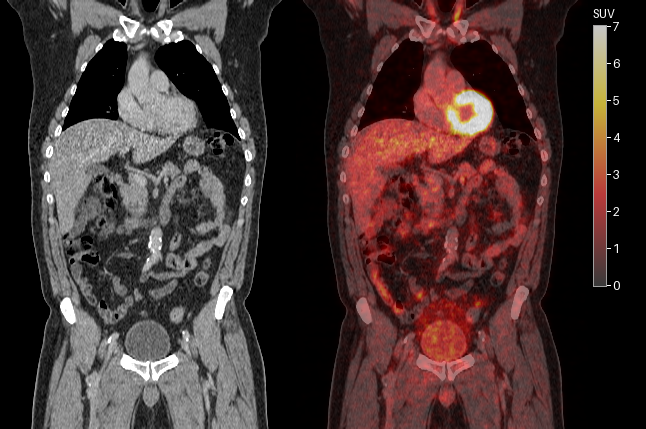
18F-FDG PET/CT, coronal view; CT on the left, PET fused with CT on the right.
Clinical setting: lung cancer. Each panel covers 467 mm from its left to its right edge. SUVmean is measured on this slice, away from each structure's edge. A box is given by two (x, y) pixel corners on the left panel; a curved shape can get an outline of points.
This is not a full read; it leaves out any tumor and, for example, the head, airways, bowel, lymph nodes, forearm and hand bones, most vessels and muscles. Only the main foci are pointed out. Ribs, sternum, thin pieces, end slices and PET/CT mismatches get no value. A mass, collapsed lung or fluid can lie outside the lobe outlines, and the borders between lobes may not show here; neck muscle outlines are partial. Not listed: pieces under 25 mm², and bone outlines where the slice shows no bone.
The plane lies in the middle of the trunk.
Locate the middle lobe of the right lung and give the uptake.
At (64, 90)-(118, 123); mean SUV 0.5.
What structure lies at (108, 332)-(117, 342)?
Right external iliac or femoral artery.
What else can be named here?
Upper lobe of the left lung: (156, 41)-(230, 126); mean SUV 0.4
Right iliopsoas muscle: (73, 311)-(101, 372); mean SUV 0.9
Left external iliac or femoral vein: (180, 337)-(189, 353)
Left iliopsoas muscle: (193, 296)-(220, 370); mean SUV 1.0
Right atrium: (115, 86)-(147, 128); mean SUV 1.9
Stomach with its contents: (182, 137)-(204, 156); mean SUV 1.8
Right ventricle: (144, 111)-(155, 130)
Pulmonary artery: (149, 71)-(167, 91); mean SUV 1.8
Sternum: (151, 28)-(157, 36)
Gallbladder: (87, 163)-(106, 173); mean SUV 1.6
Right external iliac or femoral vein: outline (115, 337) (117, 344) (115, 345) (114, 349) (105, 361) (110, 341)
Right clavicle: (119, 15)-(138, 36); mean SUV 1.2
Heart muscle: outline (163, 94) (181, 94) (189, 97) (197, 111) (197, 125) (192, 130) (184, 134) (166, 134) (157, 128) (151, 111) (157, 112) (162, 123) (172, 129) (182, 129) (191, 123) (191, 109) (187, 103) (179, 98) (163, 100) (161, 96); above the display maximum of SUV 7
Right iliac bone: (60, 298)-(73, 323); mean SUV 1.2
Lower lobe of the right lung: (63, 124)-(72, 128)
Aorta: (128, 54)-(157, 104) and (148, 227)-(161, 259); mean SUV 1.9
Right pubis: (121, 354)-(148, 379); mean SUV 1.6
Bladder: (125, 320)-(168, 359); SUV up to 3.9 here
Left iliac bone: (216, 287)-(231, 317); mean SUV 1.3
Left external iliac or femoral artery: (182, 330)-(189, 340)
Upper lobe of the right lung: (73, 39)-(125, 98); mean SUV 0.4
Portal or splenic vein: (130, 174)-(146, 184) and (119, 148)-(128, 154) and (163, 176)-(167, 183)
Left ventricle: (152, 97)-(190, 128); mean SUV 6.1
Pancreas: (123, 178)-(146, 214) and (161, 163)-(179, 177); mean SUV 1.9
Right ribs: (113, 30)-(124, 40) and (95, 43)-(101, 51) and (81, 64)-(86, 70) and (71, 84)-(75, 95) and (62, 107)-(68, 117) and (55, 126)-(60, 136) and (46, 146)-(52, 156) and (45, 170)-(48, 181) and (46, 195)-(51, 201)
Left gluteus minimus: (224, 303)-(229, 314)
Left pubis: (151, 354)-(176, 379); mean SUV 1.7
Liver: outline (85, 120) (111, 120) (131, 127) (144, 135) (150, 135) (157, 139) (172, 139) (175, 137) (176, 140) (165, 151) (157, 154) (147, 162) (134, 162) (132, 160) (134, 148) (124, 147) (117, 153) (111, 154) (103, 162) (88, 164) (86, 171) (89, 172) (90, 179) (86, 190) (73, 210) (72, 228) (65, 233) (60, 233) (57, 204) (55, 203) (55, 195) (51, 184) (49, 165) (55, 142) (61, 133) (68, 127) (75, 126); mean SUV 2.4
Left ribs: (171, 32)-(182, 42) and (196, 45)-(200, 53) and (212, 66)-(218, 72) and (222, 84)-(226, 95) and (230, 109)-(235, 119) and (238, 129)-(243, 138) and (245, 150)-(250, 160) and (245, 174)-(250, 184) and (241, 197)-(246, 203)
Lower lobe of the left lung: (210, 118)-(239, 138)
Right common iliac artery: (142, 259)-(152, 271)
Left clavicle: (158, 21)-(171, 35); mean SUV 1.0
Focal uptake in the lower neck or upper chest, left of the midline, next to the left clavicle, at (158, 9)-(162, 21): SUV up to 4.6 here.